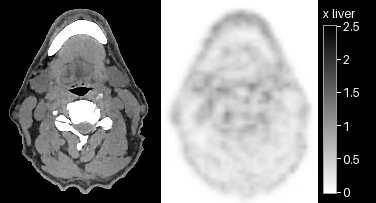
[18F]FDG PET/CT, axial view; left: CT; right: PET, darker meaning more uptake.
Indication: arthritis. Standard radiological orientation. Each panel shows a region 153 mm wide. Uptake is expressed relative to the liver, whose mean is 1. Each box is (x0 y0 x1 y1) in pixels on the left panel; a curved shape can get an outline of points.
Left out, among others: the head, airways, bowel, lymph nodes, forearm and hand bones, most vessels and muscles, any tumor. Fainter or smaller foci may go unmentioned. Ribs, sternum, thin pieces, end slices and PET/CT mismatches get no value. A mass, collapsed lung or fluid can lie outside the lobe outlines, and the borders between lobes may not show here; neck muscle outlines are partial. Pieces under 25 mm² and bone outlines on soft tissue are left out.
Level of the middle cervical spine.
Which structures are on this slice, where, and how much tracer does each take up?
Cervical vertebrae (parts of two levels): (70 100 94 121) and (55 104 80 124) and (89 108 100 123) and (92 117 111 129) and (56 124 86 149).